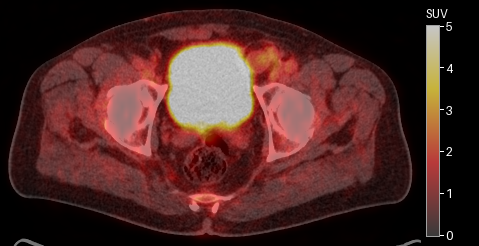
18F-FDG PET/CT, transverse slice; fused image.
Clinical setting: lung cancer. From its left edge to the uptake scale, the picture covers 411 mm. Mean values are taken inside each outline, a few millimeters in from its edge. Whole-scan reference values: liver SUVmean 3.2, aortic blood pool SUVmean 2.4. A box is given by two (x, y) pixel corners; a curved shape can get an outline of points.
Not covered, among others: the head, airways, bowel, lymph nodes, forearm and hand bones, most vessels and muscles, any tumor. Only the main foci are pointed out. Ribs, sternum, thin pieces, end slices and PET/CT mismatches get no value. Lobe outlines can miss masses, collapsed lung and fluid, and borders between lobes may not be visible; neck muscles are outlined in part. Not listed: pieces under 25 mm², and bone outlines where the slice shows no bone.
Pelvic level.
[{"structure": "urinary bladder", "location": "(167, 42)-(251, 128)", "uptake": "peak above SUV 5, the top of the scale"}, {"structure": "left external iliac or femoral artery", "location": "(284, 60)-(297, 72)"}, {"structure": "right external iliac or femoral artery", "location": "(132, 58)-(143, 68)"}, {"structure": "left external iliac or femoral vein", "location": "(269, 67)-(283, 80)"}, {"structure": "right external iliac or femoral vein", "location": "(143, 64)-(154, 77)"}, {"structure": "left gluteus maximus", "location": "(227, 153)-(371, 219)", "uptake": "SUVmean 0.8"}, {"structure": "right gluteus maximus", "location": "(43, 149)-(179, 212)", "uptake": "SUVmean 0.8"}, {"structure": "left gluteus medius", "location": "(331, 104)-(371, 154)", "uptake": "SUVmean 0.8"}, {"structure": "right gluteus medius", "location": "(43, 90)-(83, 148)", "uptake": "SUVmean 1.0"}, {"structure": "left gluteus minimus", "location": "outline (340, 92) (345, 92) (348, 98) (342, 120) (330, 139) (319, 148) (312, 149) (315, 138) (334, 111) (335, 96)", "uptake": "SUVmean 1.1"}, {"structure": "right gluteus minimus", "location": "(78, 103)-(109, 140)", "uptake": "SUVmean 1.2"}, {"structure": "left iliopsoas", "location": "(284, 61)-(334, 88)", "uptake": "SUVmean 0.9"}, {"structure": "right iliopsoas", "location": "(93, 53)-(139, 82)", "uptake": "SUVmean 1.0"}, {"structure": "left ilium and acetabulum", "location": "(254, 83)-(313, 162)", "uptake": "SUVmean 1.3"}, {"structure": "right ilium and acetabulum", "location": "(107, 80)-(166, 155)", "uptake": "SUVmean 1.2"}, {"structure": "sacrum", "location": "(189, 193)-(233, 211)"}, {"structure": "left femur", "location": "(279, 98)-(315, 131)", "uptake": "SUVmean 0.8"}, {"structure": "right femur", "location": "(109, 96)-(140, 125)", "uptake": "SUVmean 0.6"}]